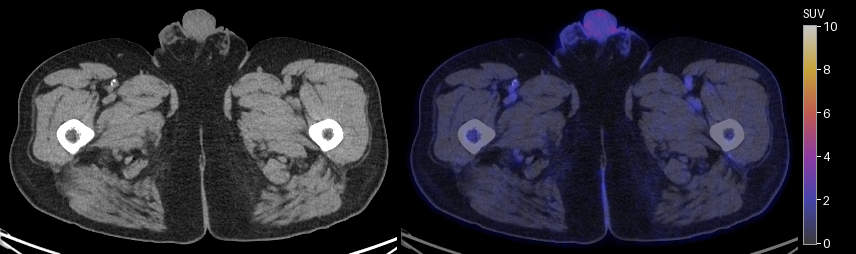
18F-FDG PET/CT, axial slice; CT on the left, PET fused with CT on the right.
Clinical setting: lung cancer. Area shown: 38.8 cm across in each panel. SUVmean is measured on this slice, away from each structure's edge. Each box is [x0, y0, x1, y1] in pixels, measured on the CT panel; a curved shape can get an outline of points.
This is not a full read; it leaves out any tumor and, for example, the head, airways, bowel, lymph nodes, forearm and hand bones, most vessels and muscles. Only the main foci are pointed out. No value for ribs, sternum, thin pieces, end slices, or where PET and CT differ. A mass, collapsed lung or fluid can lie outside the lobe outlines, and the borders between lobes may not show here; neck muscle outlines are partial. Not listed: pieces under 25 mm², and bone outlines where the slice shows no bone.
Level of the upper thighs, below the pelvic bones.
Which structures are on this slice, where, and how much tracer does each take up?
| Structure | Location | Uptake |
|---|---|---|
| left gluteus maximus | [265, 165, 338, 218] | SUVmean 0.5 |
| right gluteus maximus | [61, 168, 160, 227] | SUVmean 0.6 |
| left femur | [308, 119, 342, 151] | SUVmean 0.7 |
| right femur | [57, 119, 93, 153] | SUVmean 0.9 |